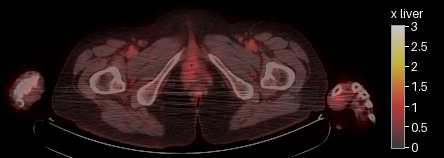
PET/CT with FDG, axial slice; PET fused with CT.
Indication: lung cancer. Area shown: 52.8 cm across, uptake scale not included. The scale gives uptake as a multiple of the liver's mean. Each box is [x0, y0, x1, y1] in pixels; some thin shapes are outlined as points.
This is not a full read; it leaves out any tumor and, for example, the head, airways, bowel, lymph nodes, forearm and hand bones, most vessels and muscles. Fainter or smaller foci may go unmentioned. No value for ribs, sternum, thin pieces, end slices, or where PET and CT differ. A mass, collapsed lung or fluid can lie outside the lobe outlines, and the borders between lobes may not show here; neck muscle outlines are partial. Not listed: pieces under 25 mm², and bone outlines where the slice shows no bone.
Pelvis.
Left gluteus maximus [232, 96, 297, 128]: mean uptake 0.2 times the liver's. Right gluteus maximus, [100, 101, 161, 134], mean uptake 0.3 times the liver's. Right iliopsoas at [113, 57, 123, 68]. Left inferior pubic (ischiopubic) ramus and ischium outline 208,54 216,57 233,75 248,83 252,87 251,97 240,98 223,73 207,57: mean uptake 0.3 times the liver's. Right inferior pubic (ischiopubic) ramus and ischium, outline 178,53 180,53 179,58 160,82 153,101 150,104 140,103 137,98 138,90 151,82, mean uptake 0.3 times the liver's. Left femur, [261, 62, 294, 89], mean uptake 0.2 times the liver's. The right femur is at [89, 67, 124, 94], mean uptake 0.3 times the liver's.